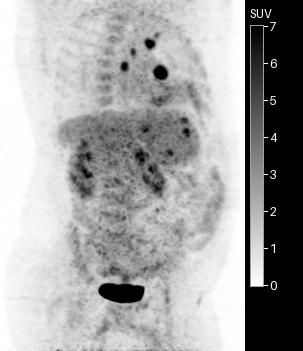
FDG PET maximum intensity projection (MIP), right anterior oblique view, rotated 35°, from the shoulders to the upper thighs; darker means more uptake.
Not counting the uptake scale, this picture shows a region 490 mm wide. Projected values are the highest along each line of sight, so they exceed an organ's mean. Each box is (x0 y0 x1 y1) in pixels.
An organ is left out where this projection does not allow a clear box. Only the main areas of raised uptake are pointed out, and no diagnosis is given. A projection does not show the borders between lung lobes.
Visible uptake, head to foot:
Liver: (54 109 201 186); projected value about SUV 3.5
Left kidney: (125 140 170 203); peak above SUV 7, the top of the scale
Right kidney: (64 139 104 204); peak above SUV 7, the top of the scale
Urinary bladder: (96 281 146 305); peak above SUV 7, the top of the scale
A focus of increased uptake lies in the chest, left of the midline, at (151 64 167 81); peak above SUV 7, the top of the scale. There is a focus of increased uptake over the aorta (peak above SUV 7, the top of the scale), at (143 37 156 51). There is a focus of increased uptake in the chest, near the midline (peak above SUV 7, the top of the scale), at (119 61 130 74). Focal uptake over the liver, at (181 128 189 134): peak above SUV 7, the top of the scale. A focus of increased uptake lies over the liver, at (141 122 153 133); peak SUV 6.8 in this picture. A focus of increased uptake lies over the liver, at (157 149 173 159); peak SUV 6.7 in this picture.
Further areas of uptake project over the abdomen or pelvis at (108 266 122 276), (117 272 130 279) and (153 263 162 272); brightest of these: peak SUV 5.4 in this picture.